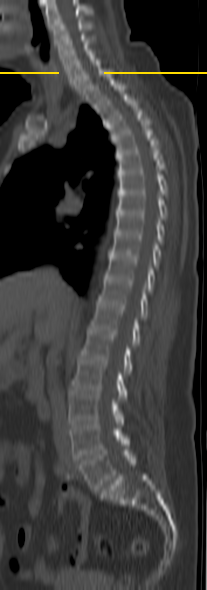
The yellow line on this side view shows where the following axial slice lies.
Level: C6.
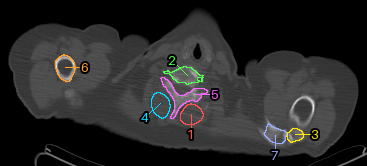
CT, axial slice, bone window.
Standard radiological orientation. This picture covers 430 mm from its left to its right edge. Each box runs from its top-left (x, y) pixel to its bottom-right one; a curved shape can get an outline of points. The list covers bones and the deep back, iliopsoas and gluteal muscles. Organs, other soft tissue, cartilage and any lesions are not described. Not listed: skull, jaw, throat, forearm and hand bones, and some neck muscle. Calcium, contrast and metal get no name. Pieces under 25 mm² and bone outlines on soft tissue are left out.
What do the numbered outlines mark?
1: left deep back muscles (part)
2: C6 vertebra
3: left scapula
4: right deep back muscles (part)
5: C7 vertebra
6: right humerus
7: left clavicle
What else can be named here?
Left humerus: (290, 94) to (314, 129)